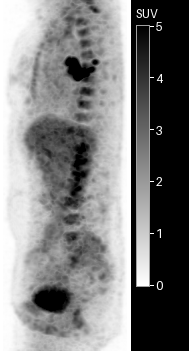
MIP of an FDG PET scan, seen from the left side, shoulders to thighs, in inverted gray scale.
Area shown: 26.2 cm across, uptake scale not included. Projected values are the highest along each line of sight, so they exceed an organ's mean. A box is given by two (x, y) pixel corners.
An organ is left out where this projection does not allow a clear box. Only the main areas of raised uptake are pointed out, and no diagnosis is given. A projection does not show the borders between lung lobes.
[{"structure": "liver", "location": "(23, 112)-(97, 198)", "uptake": "around SUV 3.1 as projected"}, {"structure": "bladder", "location": "(30, 286)-(72, 314)", "uptake": "peak above the display maximum of SUV 5"}, {"structure": "kidney region", "location": "(59, 137)-(94, 212)", "uptake": "peak above the display maximum of SUV 5"}]
Increased uptake at the level of the chest covers (63, 56)-(95, 81) (peak above the display maximum of SUV 5). Focal uptake at the level of the lower neck or upper chest, at (89, 5)-(97, 12): SUV up to 4.6 here.